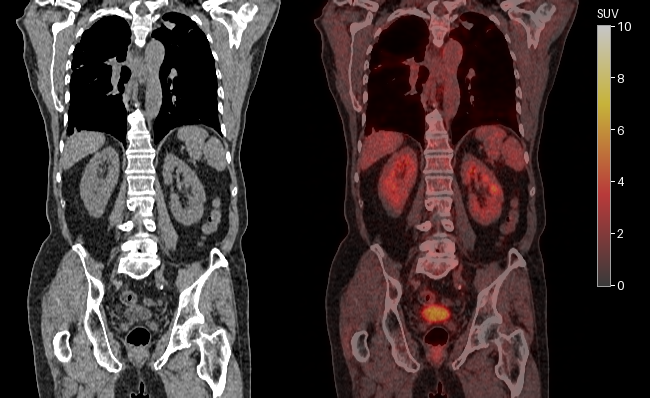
18F-FDG PET/CT, coronal view; left: CT; right: fused PET/CT.
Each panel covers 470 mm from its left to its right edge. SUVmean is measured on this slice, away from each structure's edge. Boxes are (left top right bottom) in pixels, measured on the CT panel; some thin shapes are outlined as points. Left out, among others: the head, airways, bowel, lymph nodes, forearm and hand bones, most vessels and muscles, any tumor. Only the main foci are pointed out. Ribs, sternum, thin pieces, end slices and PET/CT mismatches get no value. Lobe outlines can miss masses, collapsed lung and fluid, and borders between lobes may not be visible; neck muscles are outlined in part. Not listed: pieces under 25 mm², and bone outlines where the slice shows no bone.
The plane lies in the back part of the trunk.
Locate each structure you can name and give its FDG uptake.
[{"structure": "urinary bladder", "location": "(125 310 127 316) and (147 312 149 316)"}, {"structure": "left kidney", "location": "(162 154 205 224)", "uptake": "SUVmean 2.4, similar to the liver"}, {"structure": "right kidney", "location": "(80 146 118 217)", "uptake": "SUVmean 2.5, above the liver"}, {"structure": "liver", "location": "(62 131 104 168)", "uptake": "SUVmean 2.1"}, {"structure": "left lower lobe", "location": "(154 62 220 142)", "uptake": "SUVmean 0.6, well below the liver"}, {"structure": "right lower lobe", "location": "(67 86 125 145)", "uptake": "SUVmean 0.5, well below the liver"}, {"structure": "right middle lobe", "location": "(70 73 111 97)", "uptake": "SUVmean 0.5, well below the liver"}, {"structure": "left upper lobe", "location": "(152 13 214 70)", "uptake": "SUVmean 0.5, well below the liver"}, {"structure": "right upper lobe", "location": "(70 17 130 80)", "uptake": "SUVmean 0.5, well below the liver"}, {"structure": "spleen", "location": "(178 126 226 170)", "uptake": "SUVmean 2.0, similar to the liver"}, {"structure": "aorta", "location": "(144 39 163 121)", "uptake": "SUVmean 1.7, below the liver"}, {"structure": "left iliac vein", "location": "(155 272 165 282)"}, {"structure": "right deep back muscles", "location": "(124 0 128 1)"}, {"structure": "right gluteus maximus", "location": "(44 298 53 320) and (64 387 71 397)", "uptake": "SUVmean 1.0"}, {"structure": "left gluteus medius", "location": "(211 267 232 324)", "uptake": "SUVmean 0.9"}, {"structure": "right gluteus medius", "location": "(48 250 82 326)", "uptake": "SUVmean 0.9"}, {"structure": "left gluteus minimus", "location": "(199 282 214 326)", "uptake": "SUVmean 0.9"}, {"structure": "right gluteus minimus", "location": "(82 293 85 305)"}, {"structure": "left psoas", "location": "(155 180 174 249)", "uptake": "SUVmean 0.9"}, {"structure": "left iliopsoas", "location": "(177 261 203 290)", "uptake": "SUVmean 0.9"}, {"structure": "right psoas", "location": "(110 178 124 222)", "uptake": "SUVmean 0.9"}, {"structure": "right iliacus", "location": "(86 257 100 277)"}, {"structure": "left ilium, acetabulum and ischium", "location": "outline 213,248 216,248 226,259 226,266 215,267 200,287 196,307 203,317 203,322 185,330 188,346 177,348 170,352 159,369 154,369 155,360 164,354 169,343 171,330 178,313 180,295 182,291 198,280 208,269 211,264 211,250", "uptake": "SUVmean 0.8"}, {"structure": "right hip bone", "location": "outline 73,244 80,244 85,253 85,264 90,275 102,285 102,296 97,304 97,311 100,314 100,320 104,327 111,354 120,364 120,369 116,373 109,371 104,365 98,363 94,354 93,344 86,335 84,315 86,314 89,282 86,279 79,255 72,249", "uptake": "SUVmean 0.9"}, {"structure": "sacrum", "location": "(119 255 157 277)", "uptake": "SUVmean 1.5"}, {"structure": "left clavicle", "location": "(203 0 225 10)", "uptake": "SUVmean 1.2"}, {"structure": "right clavicle", "location": "(55 0 79 12)", "uptake": "SUVmean 1.1"}, {"structure": "left femur", "location": "(183 323 229 397)", "uptake": "SUVmean 0.7"}, {"structure": "right femur", "location": "(53 330 70 363)", "uptake": "SUVmean 0.4"}, {"structure": "left humerus", "location": "(237 2 256 25)", "uptake": "SUVmean 0.5"}, {"structure": "left scapula", "location": "(210 6 245 48)", "uptake": "SUVmean 0.8"}, {"structure": "right scapula", "location": "outline 68,9 74,11 72,23 70,25 67,25 66,27 61,28 55,36 53,45 54,52 52,64 52,87 56,98 58,99 62,107 61,110 57,110 55,108 53,96 51,93 50,78 50,68 53,55 52,24 55,21 57,23 63,23 68,16 and (36 0 54 5)", "uptake": "SUVmean 1.1"}, {"structure": "vertebrae (parts of 12 levels)", "location": "(145 0 166 8) and (129 2 138 10) and (131 9 151 31) and (134 32 147 42) and (138 43 143 46) and (128 111 140 117) and (128 118 147 132) and (126 135 153 153) and (125 154 154 172) and (127 176 154 192) and (127 197 152 215) and (134 220 154 236) and (120 222 132 230) and (121 238 156 256)", "uptake": "SUVmean 1.8"}, {"structure": "right ribs", "location": "outline 100,9 103,11 121,9 128,13 130,18 126,18 125,16 116,14 115,12 105,12 89,22 90,17 and (75 28 82 38) and (68 47 73 53) and (66 62 69 70) and (65 75 69 83) and (65 92 69 102) and (64 115 67 127) and (59 141 62 151) and (56 173 59 181) and (60 201 64 207)"}, {"structure": "left ribs", "location": "(153 15 158 22) and (192 15 200 25) and (207 36 212 42) and (211 51 217 61) and (216 69 220 78) and (218 88 223 98) and (218 103 222 114) and (221 124 225 136) and (227 152 229 160) and (232 188 236 194)"}]
Increased uptake in or close to the urinary bladder lies at (125 306 149 320); peak SUV 6.0 in this picture. Increased uptake in or close to the left kidney lies at (172 169 174 172) and (193 186 198 192); highest among them: peak SUV 4.7 in this picture.